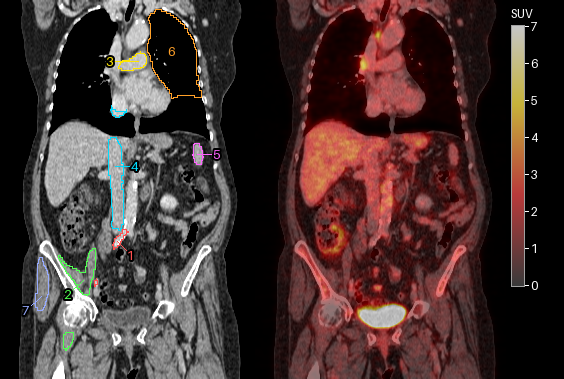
FDG PET/CT, coronal view; left: CT; right: fused PET/CT.
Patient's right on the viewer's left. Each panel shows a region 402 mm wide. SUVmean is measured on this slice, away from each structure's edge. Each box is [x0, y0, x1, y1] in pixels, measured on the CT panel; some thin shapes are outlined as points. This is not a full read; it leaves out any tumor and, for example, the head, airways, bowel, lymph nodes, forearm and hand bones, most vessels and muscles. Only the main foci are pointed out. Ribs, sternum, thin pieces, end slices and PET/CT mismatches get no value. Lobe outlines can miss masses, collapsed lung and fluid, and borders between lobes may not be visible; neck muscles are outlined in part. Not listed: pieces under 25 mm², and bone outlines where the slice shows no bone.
The plane lies in the middle of the trunk.
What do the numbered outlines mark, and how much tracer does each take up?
1: right iliac or femoral artery
2: right iliopsoas, SUVmean about 1.0
3: pulmonary artery, SUVmean about 1.9
4: inferior vena cava, SUVmean about 2.1
5: spleen
6: left upper lobe, SUVmean about 0.5
7: right gluteus medius, SUVmean about 0.8
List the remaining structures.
Urinary bladder: [102, 306, 149, 327]; peak over SUV 7, where the scale ends
Left kidney: [159, 193, 177, 209]
Liver: [44, 122, 109, 205] and [118, 137, 128, 147]; SUVmean about 2.9
Left lower lobe: [138, 96, 208, 136]; SUVmean about 0.2
Right lower lobe: [49, 92, 134, 136]; SUVmean about 0.5
Right middle lobe: [53, 71, 109, 97]; SUVmean about 0.7
Right upper lobe: [58, 9, 116, 72]; SUVmean about 0.5
Pancreas: [150, 150, 163, 162]; SUVmean about 2.0
Stomach: [141, 133, 171, 149]; SUVmean about 2.7
Left thyroid lobe: [135, 0, 140, 3]
Right thyroid lobe: [121, 0, 128, 8]
Myocardium: [143, 84, 170, 115]; SUVmean about 1.1
Left atrium: [119, 75, 152, 106]; SUVmean about 1.7
Right atrium: [111, 92, 128, 110]; SUVmean about 1.8
Left ventricle: [144, 88, 162, 108]; SUVmean about 1.8
Aorta: [124, 174, 137, 230] and [126, 24, 148, 48]; SUVmean about 2.0
Left common iliac artery: [127, 231, 133, 239]
Left external iliac artery: [157, 283, 160, 288]
Left external iliac or femoral vein: [155, 289, 161, 299]
Right external iliac vein: [93, 285, 98, 295]
Portal and splenic vein: [147, 152, 151, 157]
Left gluteus minimus: [196, 261, 209, 288]; SUVmean about 0.8
Right gluteus minimus: [47, 259, 61, 310]; SUVmean about 0.8
Left iliopsoas: outline 195,251 196,260 182,280 179,289 180,303 178,303 175,297 164,294 160,268 163,265 166,268 167,275 170,276 187,263 and [179, 308, 196, 335]; SUVmean about 1.0
Left ilium: outline 204,244 208,244 210,250 201,257 190,281 187,294 181,295 183,281 195,264 197,253; SUVmean about 2.4
Left hip bone around the acetabulum: [153, 298, 174, 318]; SUVmean about 1.6
Left pubic bone: [136, 328, 145, 344]
Right ilium and acetabulum: outline 43,240 50,242 65,273 78,289 78,292 91,298 96,310 96,318 93,319 93,322 88,310 78,305 65,303 67,296 59,274 49,257 39,249; SUVmean about 1.9
Right pubic bone: [112, 332, 120, 346]
Right femur: [63, 304, 86, 325] and [52, 360, 64, 378]; SUVmean about 0.7
Right ribs: [88, 6, 98, 12] and [73, 19, 78, 23] and [65, 34, 67, 38] and [60, 45, 62, 52] and [56, 60, 59, 65] and [53, 73, 57, 78] and [51, 84, 55, 91] and [49, 103, 52, 110] and [47, 122, 48, 128] and [40, 154, 42, 160]
Left ribs: [162, 8, 172, 12] and [182, 21, 187, 25] and [193, 36, 196, 40] and [197, 51, 199, 55] and [197, 66, 199, 72] and [199, 81, 201, 87] and [202, 96, 205, 104] and [205, 114, 209, 119] and [209, 131, 212, 140] and [214, 163, 215, 168]
A focus of increased uptake lies in the chest, right of the midline, next to the right upper lobe, at [105, 58, 111, 68]; peak SUV 5.4 in this picture. Focal uptake in the chest, near the midline, next to the aorta, at [120, 32, 124, 37]: peak SUV 4.9 in this picture.
There is also increased uptake at [77, 227, 80, 228] (peak SUV 4.3 in this picture), outside the named organs.